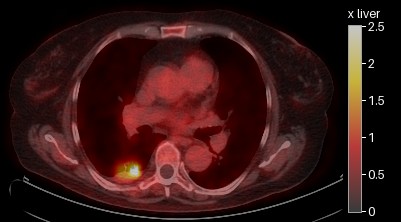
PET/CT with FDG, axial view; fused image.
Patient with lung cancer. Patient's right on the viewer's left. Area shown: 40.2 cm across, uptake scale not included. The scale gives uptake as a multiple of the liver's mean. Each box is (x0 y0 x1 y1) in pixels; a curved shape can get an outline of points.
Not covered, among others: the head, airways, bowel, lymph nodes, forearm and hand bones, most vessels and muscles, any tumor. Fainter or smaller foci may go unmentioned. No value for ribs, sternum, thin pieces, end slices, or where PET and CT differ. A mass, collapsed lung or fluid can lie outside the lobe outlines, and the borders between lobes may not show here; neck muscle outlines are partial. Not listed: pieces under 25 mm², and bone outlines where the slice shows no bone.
Chest.
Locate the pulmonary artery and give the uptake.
At (128 108 161 127) and (215 135 226 149); mean uptake 0.7 times the liver's.
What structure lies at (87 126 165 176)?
Right lower lobe, mean uptake 0.4 times the liver's.
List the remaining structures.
Sternum: (160 26 186 37)
Left lower lobe: (190 142 252 188); mean uptake 0.3 times the liver's
Right scapula: (45 135 76 163)
Main pulmonary artery: (180 57 207 91); mean uptake 0.7 times the liver's
Left upper lobe: (201 37 266 154) and (213 127 220 131); mean uptake 0.2 times the liver's
Left deep back muscles: (171 185 193 199)
Left ribs: (239 42 255 58) and (267 89 270 107) and (261 127 268 146) and outline 181,164 195,186 206,190 224,188 245,174 241,181 226,193 204,194 197,192 190,185 180,170
Right deep back muscles: (137 184 162 196)
Right upper lobe: (77 39 154 154); mean uptake 0.2 times the liver's
Vertebrae (parts of two levels): outline 166,142 178,151 177,172 190,190 177,182 164,184 156,181 145,188 140,187 142,182 156,172 156,152 and (165 187 168 195)
Left scapula: (260 141 289 166)
Right ribs: (96 38 111 53) and (74 82 79 99) and (72 124 79 144) and outline 89,169 109,183 121,188 132,189 108,189 94,178
Aorta: (149 67 184 98) and (185 145 211 171); mean uptake 0.8 times the liver's
There is a focus of increased uptake in the chest, right of the midline (peak over 2.5 x liver, where the scale ends), at (119 163 140 177).